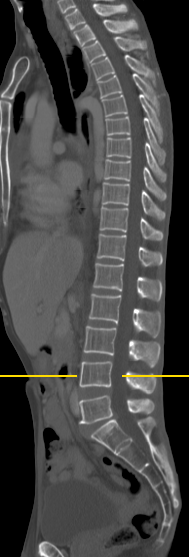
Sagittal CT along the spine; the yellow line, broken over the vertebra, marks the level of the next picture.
Level: L4.
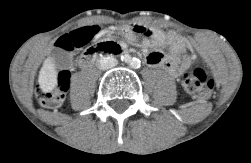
Transverse CT slice, soft-tissue window.
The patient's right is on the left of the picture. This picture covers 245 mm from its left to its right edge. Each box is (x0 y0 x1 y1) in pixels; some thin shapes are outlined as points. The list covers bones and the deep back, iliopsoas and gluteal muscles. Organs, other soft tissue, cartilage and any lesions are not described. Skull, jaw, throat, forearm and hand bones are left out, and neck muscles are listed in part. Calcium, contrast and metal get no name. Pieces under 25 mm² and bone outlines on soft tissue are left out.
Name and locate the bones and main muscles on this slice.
L4 vertebra at outline 112,68 134,71 141,82 142,101 153,108 145,113 138,107 125,117 122,143 118,143 120,128 114,116 106,115 103,120 94,112 82,113 97,103 102,77. Left deep back muscles: (126 114 182 152). The right deep back muscles are at (60 117 116 150). The left psoas is at (143 68 176 104). The right psoas is at (71 67 97 107).